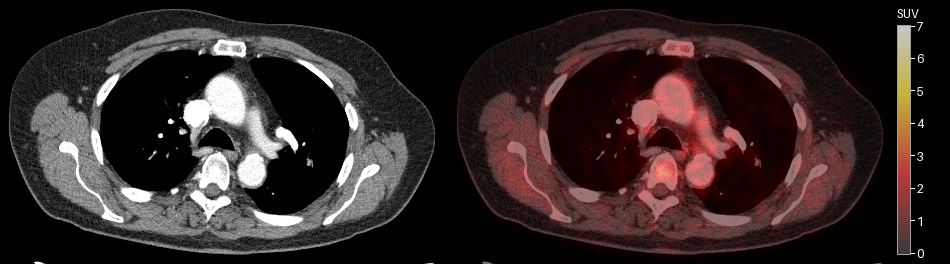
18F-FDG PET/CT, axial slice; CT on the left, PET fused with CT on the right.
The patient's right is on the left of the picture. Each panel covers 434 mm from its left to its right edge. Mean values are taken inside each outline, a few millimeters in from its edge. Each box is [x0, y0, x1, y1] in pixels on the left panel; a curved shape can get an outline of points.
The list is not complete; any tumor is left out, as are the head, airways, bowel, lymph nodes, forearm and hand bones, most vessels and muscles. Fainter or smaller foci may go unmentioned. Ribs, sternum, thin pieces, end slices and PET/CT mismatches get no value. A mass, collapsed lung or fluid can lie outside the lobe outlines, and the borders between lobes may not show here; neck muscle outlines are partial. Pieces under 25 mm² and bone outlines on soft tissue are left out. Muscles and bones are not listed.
Chest.
Outlined structures:
- Left lower lobe: [246, 171, 326, 213]; SUVmean 0.5
- Right lower lobe: [137, 176, 185, 189]
- Left upper lobe: [251, 57, 347, 187]; SUVmean 0.5
- Right upper lobe: [100, 51, 230, 186]; SUVmean 0.5
- Aorta: [208, 76, 245, 124] and [237, 154, 265, 186]; SUVmean 1.8
- Pulmonary artery: [248, 111, 272, 153]